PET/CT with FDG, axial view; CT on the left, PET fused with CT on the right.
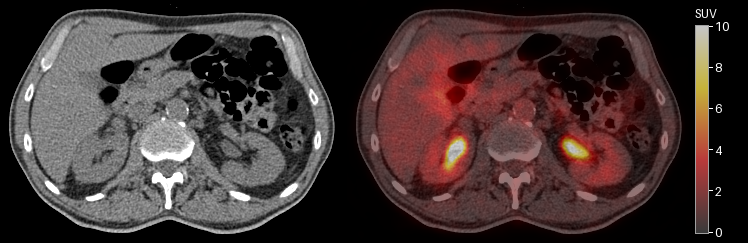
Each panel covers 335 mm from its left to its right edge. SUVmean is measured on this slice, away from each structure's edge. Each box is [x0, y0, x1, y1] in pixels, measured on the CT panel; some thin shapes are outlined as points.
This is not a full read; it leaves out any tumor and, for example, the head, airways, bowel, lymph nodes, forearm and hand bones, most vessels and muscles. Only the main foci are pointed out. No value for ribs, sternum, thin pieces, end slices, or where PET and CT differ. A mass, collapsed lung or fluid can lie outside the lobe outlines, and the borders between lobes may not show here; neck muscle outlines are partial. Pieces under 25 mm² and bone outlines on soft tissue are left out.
The slice passes through the abdomen.
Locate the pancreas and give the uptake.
At [131, 73, 178, 102]; mean SUV 1.8.
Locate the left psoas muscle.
At [194, 146, 208, 166].
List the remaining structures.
Gallbladder: [82, 72, 104, 89]; mean SUV 3.2
Left paraspinal muscles: [176, 181, 255, 219]; mean SUV 0.7
Right paraspinal muscles: [86, 184, 162, 217]; mean SUV 0.8
Liver: outline 97,26 108,27 112,39 140,33 179,37 147,57 119,60 99,71 81,73 82,82 98,90 108,115 102,125 79,143 64,180 59,182 45,171 35,152 31,129 32,103 43,76 75,32 83,27; mean SUV 1.9 away from the focus
Aorta: [165, 98, 188, 118]; mean SUV 1.8
Right kidney: [72, 133, 128, 182]; mean SUV 3.4
Vertebra: [143, 144, 193, 160] and outline 154,173 159,173 165,178 170,178 174,173 181,173 182,182 171,184 170,208 165,206 166,195 162,184 152,182
Right ribs: [42, 59, 50, 69] and [25, 84, 33, 100] and [25, 133, 30, 149] and [45, 181, 58, 192] and [86, 193, 103, 200]
Left kidney: [222, 132, 284, 185]; mean SUV 2.2
Stomach with its contents: [139, 33, 211, 77]; mean SUV 0.3
IVC: [128, 103, 153, 120]; mean SUV 1.7
Left ribs: [309, 89, 316, 103] and [314, 132, 319, 148] and [282, 184, 296, 195] and [230, 191, 250, 200]
Right psoas muscle: [128, 144, 141, 169]
Increased uptake in or close to the left kidney lies at [214, 136, 244, 161]; peak above the display maximum of SUV 10. On PET there is increased uptake at [95, 136, 120, 173], in or next to the right kidney (peak above the display maximum of SUV 10).
A focus of increased uptake lies over the liver, at [88, 92, 94, 97]; SUV up to 4.2 here.